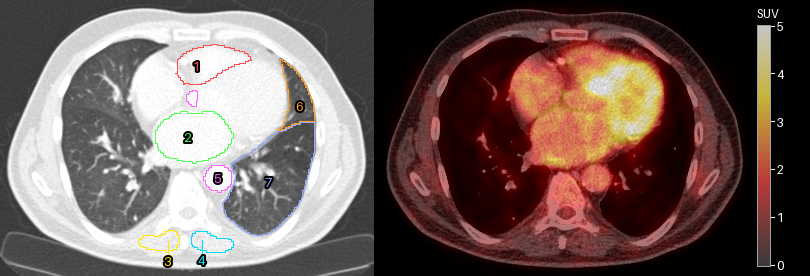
PET/CT with FDG, axial slice (lung window); CT on the left, PET fused with CT on the right.
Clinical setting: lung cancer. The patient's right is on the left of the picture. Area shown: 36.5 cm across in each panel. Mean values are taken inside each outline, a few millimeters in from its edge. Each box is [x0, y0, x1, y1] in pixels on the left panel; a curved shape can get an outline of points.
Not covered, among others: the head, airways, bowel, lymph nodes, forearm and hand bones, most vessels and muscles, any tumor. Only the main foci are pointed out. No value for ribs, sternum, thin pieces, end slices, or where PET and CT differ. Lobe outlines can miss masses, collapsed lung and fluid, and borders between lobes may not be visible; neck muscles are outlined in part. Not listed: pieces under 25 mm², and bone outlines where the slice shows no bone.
Thoracic level.
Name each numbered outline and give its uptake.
1: right ventricle, SUVmean 2.3
2: left atrium, SUVmean 2.4
3: right deep back muscles, SUVmean 0.6
4: left deep back muscles, SUVmean 0.8
5: aorta, SUVmean 2.1
6: left upper lobe, SUVmean 0.4
7: left lower lobe, SUVmean 0.5
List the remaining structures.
Right lower lobe: [61, 107, 170, 234]; SUVmean 0.6
Right middle lobe: [61, 39, 167, 121]; SUVmean 0.6
Myocardium: outline 249,61 265,62 281,73 287,87 287,106 278,126 264,138 240,141 238,133 261,124 271,112 274,104 271,81 264,73 252,72 221,92 205,84 223,71; SUVmean 4.3
Right atrium: [131, 58, 184, 120]; SUVmean 2.3
Left ventricle: [200, 73, 273, 133]; SUVmean 3.4
Left scapula: [321, 169, 340, 194]
Right scapula: [32, 172, 50, 195]
Sternum: [173, 29, 209, 40]
Vertebrae (parts of two levels): [154, 173, 221, 234] and [182, 235, 187, 247]; SUVmean 1.8
Right ribs: [85, 41, 110, 58] and [58, 76, 70, 97] and [54, 118, 60, 140] and [61, 165, 70, 197] and [85, 222, 122, 243]
Left ribs: [266, 41, 291, 63] and [309, 87, 318, 106] and [317, 124, 324, 144] and [309, 161, 318, 189] and [254, 218, 296, 244]